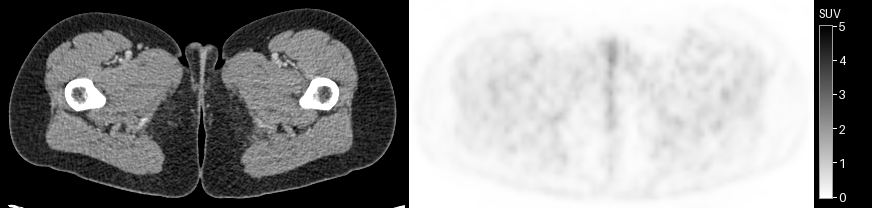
18F-FDG PET/CT, axial view; CT on the left, PET in inverted gray scale on the right.
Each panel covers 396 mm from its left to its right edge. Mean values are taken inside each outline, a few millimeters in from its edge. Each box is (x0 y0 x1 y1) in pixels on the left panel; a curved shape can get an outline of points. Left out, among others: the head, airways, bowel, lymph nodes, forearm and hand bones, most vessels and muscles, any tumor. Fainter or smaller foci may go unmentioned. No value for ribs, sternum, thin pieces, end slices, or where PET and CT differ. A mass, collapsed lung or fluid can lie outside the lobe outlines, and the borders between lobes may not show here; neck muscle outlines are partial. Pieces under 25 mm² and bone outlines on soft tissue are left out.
Upper thighs.
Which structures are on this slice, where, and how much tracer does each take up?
Left gluteus maximus (245 113 350 175): SUVmean about 0.3. Right gluteus maximus (51 114 161 172): SUVmean about 0.4. Left femur (299 77 338 109): SUVmean about 0.7. The right femur is at (65 78 105 110), SUVmean about 0.7.